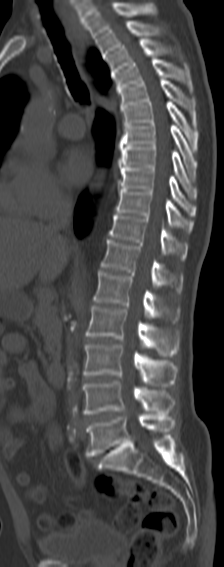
CT, curved sagittal reformat along the spine, bone window.
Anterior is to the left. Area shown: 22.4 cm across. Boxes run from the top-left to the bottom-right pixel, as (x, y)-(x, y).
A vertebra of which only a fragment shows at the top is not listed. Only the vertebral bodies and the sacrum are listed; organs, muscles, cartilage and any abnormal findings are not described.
Vertebral bodies, top to bottom:
- C7: (75, 0)-(94, 18) (cut by the top edge)
- T1: (86, 16)-(105, 34)
- T2: (98, 34)-(116, 52)
- T3: (108, 50)-(130, 70)
- T4: (114, 67)-(141, 86)
- T5: (120, 85)-(147, 104)
- T6: (123, 105)-(153, 122)
- T7: (123, 126)-(155, 143)
- T8: (123, 147)-(156, 167)
- T9: (122, 168)-(155, 188)
- T10: (119, 192)-(152, 215)
- T11: (113, 216)-(145, 240)
- T12: (105, 243)-(139, 270)
- L1: (96, 273)-(130, 303)
- L2: (87, 307)-(125, 338)
- L3: (84, 345)-(121, 374)
- L4: (84, 382)-(122, 413)
- L5: (89, 417)-(125, 454)
- Sacrum and coccyx: (97, 435)-(197, 548)